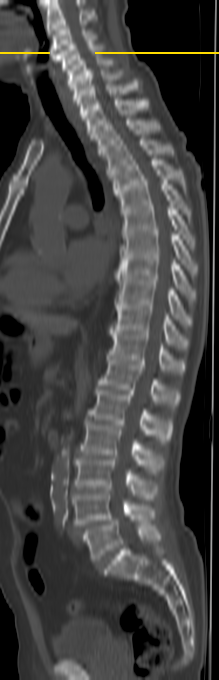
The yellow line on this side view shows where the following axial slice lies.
Level: C4.
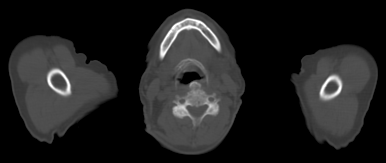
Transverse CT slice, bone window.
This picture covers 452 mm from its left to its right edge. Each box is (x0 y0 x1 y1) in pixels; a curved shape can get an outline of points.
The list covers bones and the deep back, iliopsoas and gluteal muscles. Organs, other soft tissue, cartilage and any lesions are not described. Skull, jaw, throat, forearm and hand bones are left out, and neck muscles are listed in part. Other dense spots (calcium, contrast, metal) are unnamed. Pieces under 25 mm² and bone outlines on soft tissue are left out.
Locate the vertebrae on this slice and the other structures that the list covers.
[{"structure": "C4 vertebra", "location": "(172 89 219 126)"}, {"structure": "left humerus", "location": "(319 74 342 100)"}, {"structure": "right humerus", "location": "(47 68 70 96)"}]